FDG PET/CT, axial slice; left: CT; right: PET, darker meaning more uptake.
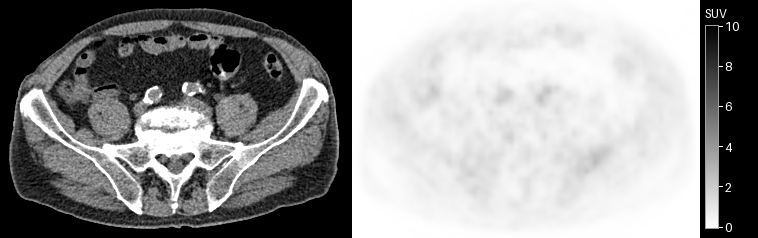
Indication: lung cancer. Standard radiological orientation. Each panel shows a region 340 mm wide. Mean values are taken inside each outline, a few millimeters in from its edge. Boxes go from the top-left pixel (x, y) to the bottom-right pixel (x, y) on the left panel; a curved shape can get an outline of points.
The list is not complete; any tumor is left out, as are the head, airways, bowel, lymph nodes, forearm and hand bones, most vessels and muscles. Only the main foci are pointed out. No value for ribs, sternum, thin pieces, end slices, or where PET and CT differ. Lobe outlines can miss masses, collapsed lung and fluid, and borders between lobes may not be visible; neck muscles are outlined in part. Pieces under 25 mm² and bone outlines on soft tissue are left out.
Pelvis.
The left iliac artery is at (183, 83) to (205, 96). The right iliac artery is at (143, 86) to (160, 103). Left iliac vein: (181, 98) to (212, 116). Right iliac vein: (133, 103) to (146, 116). Left deep back muscles, (181, 180) to (203, 213), SUVmean about 0.6. Right deep back muscles (144, 181) to (168, 214): SUVmean about 0.6. Left gluteus maximus, (233, 177) to (291, 203), SUVmean about 0.5. The right gluteus maximus is at (50, 180) to (115, 209), SUVmean about 0.5. The left gluteus medius is at outline (320, 112) (323, 117) (322, 140) (308, 162) (244, 182) (244, 175) (255, 164) (296, 138), SUVmean about 0.7. The right gluteus medius is at outline (27, 123) (34, 124) (53, 143) (99, 170) (108, 180) (108, 188) (98, 189) (75, 182) (44, 165) (27, 139), SUVmean about 0.7. The left iliopsoas is at (216, 89) to (299, 140), SUVmean about 0.6. Right iliopsoas, (53, 98) to (128, 143), SUVmean about 0.8. The left ilium is at outline (304, 78) (314, 78) (325, 87) (325, 102) (323, 100) (316, 112) (288, 139) (273, 145) (247, 166) (232, 184) (228, 197) (210, 211) (206, 189) (213, 175) (232, 159) (240, 144) (249, 146) (268, 140) (286, 125) (297, 105), SUVmean about 1.3. Right ilium outline (33, 87) (42, 89) (54, 116) (75, 140) (93, 147) (106, 144) (106, 151) (142, 189) (142, 213) (135, 213) (118, 197) (109, 178) (91, 159) (50, 136) (28, 114) (24, 116) (19, 104): SUVmean about 1.1. Sacrum (107, 127) to (240, 197): SUVmean about 1.0. Vertebra: (143, 109) to (202, 126).